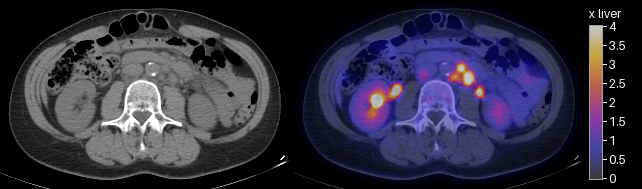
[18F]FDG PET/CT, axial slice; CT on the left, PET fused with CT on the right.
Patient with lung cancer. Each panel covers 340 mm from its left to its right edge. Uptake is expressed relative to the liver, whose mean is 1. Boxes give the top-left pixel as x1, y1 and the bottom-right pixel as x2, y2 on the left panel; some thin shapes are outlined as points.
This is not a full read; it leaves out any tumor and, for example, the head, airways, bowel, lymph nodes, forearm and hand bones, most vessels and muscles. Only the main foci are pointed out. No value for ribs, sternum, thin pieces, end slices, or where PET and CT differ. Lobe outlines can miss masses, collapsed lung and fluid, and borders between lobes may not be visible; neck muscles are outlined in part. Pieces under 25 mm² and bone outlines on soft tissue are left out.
Abdomen.
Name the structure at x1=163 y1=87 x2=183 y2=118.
Left psoas muscle, about 0.4 x liver.
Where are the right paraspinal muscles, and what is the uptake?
At x1=89 y1=129 x2=138 y2=163; about 0.4 x liver.
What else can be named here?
Liver: x1=41 y1=81 x2=45 y2=101
IVC: x1=122 y1=63 x2=143 y2=75
Aorta: x1=145 y1=62 x2=158 y2=74
Left kidney: x1=189 y1=94 x2=214 y2=128; about 1.3 x liver
Right kidney: x1=55 y1=80 x2=94 y2=130; about 1.5 x liver
Right psoas muscle: x1=102 y1=84 x2=122 y2=117; about 0.4 x liver
Left paraspinal muscles: x1=148 y1=128 x2=196 y2=163; about 0.4 x liver
Vertebra: outline 140,80 150,82 156,87 161,112 180,125 166,123 160,132 153,121 148,121 142,132 136,122 130,121 124,132 114,124 102,124 121,116 128,87; about 0.9 x liver
On PET there is increased uptake at x1=180 y1=86 x2=190 y2=97, in or next to the left kidney (peak above the display maximum of 4 x liver). On PET there is increased uptake at x1=72 y1=83 x2=108 y2=118, in or next to the right kidney (peak above the display maximum of 4 x liver).
There is increased uptake outside the named organs at x1=155 y1=63 x2=180 y2=85 (peak above the display maximum of 4 x liver).